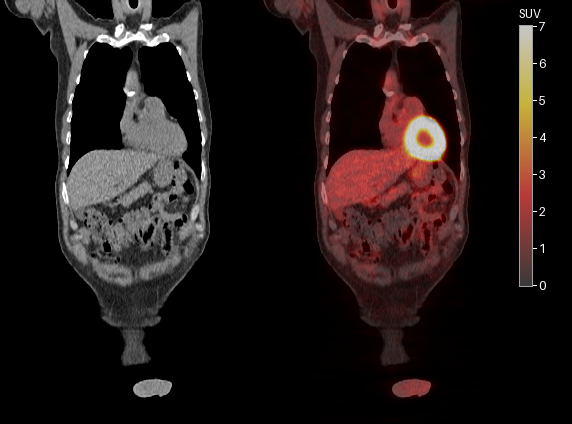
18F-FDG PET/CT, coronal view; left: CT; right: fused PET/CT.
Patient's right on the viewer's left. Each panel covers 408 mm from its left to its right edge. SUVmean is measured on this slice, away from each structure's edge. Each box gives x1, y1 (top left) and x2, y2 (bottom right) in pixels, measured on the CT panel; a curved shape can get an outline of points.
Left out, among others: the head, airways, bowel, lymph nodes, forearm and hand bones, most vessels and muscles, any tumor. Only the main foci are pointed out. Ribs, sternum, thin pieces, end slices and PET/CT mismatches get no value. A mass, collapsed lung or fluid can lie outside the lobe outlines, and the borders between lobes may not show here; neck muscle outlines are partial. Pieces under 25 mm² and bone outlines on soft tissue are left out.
The plane lies in the front part of the trunk.
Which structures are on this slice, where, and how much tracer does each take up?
Anatomy and uptake:
Liver: x1=66 y1=150 x2=159 y2=209; SUVmean about 2.1
Left lower lobe: x1=184 y1=154 x2=200 y2=175
Right lower lobe: x1=67 y1=158 x2=76 y2=172
Right middle lobe: x1=70 y1=101 x2=122 y2=157; SUVmean about 0.2
Left upper lobe: x1=138 y1=43 x2=200 y2=158; SUVmean about 0.2
Right upper lobe: x1=73 y1=43 x2=130 y2=106; SUVmean about 0.2
Pancreas: x1=122 y1=182 x2=152 y2=205; SUVmean about 1.8
Stomach: x1=153 y1=158 x2=173 y2=187 and x1=112 y1=197 x2=122 y2=205; SUVmean about 2.2; within 1 cm of its outline or inside it: peak over SUV 7, where the scale ends
Myocardium: x1=151 y1=120 x2=188 y2=157; over SUV 7, where the scale ends
Right atrium: x1=117 y1=105 x2=134 y2=142; SUVmean about 1.4
Left ventricle: x1=159 y1=126 x2=183 y2=151; SUVmean about 5.8
Right ventricle: x1=129 y1=101 x2=165 y2=151; SUVmean about 2.9
Aorta: x1=124 y1=71 x2=137 y2=91
Pulmonary artery: x1=146 y1=96 x2=162 y2=106
Left clavicle: x1=140 y1=24 x2=150 y2=31
Right clavicle: x1=114 y1=24 x2=122 y2=38
Sternum: x1=115 y1=30 x2=152 y2=46
Right ribs: x1=96 y1=34 x2=114 y2=44 and x1=84 y1=51 x2=87 y2=57 and x1=77 y1=75 x2=80 y2=83 and x1=69 y1=94 x2=73 y2=104 and x1=67 y1=113 x2=71 y2=121 and x1=66 y1=133 x2=69 y2=143 and x1=65 y1=156 x2=68 y2=168 and x1=63 y1=184 x2=67 y2=203
Left ribs: x1=153 y1=34 x2=168 y2=44 and x1=176 y1=47 x2=180 y2=55 and x1=187 y1=73 x2=189 y2=80 and x1=193 y1=90 x2=197 y2=98 and x1=197 y1=111 x2=201 y2=121 and x1=202 y1=133 x2=203 y2=145 and x1=201 y1=161 x2=203 y2=179